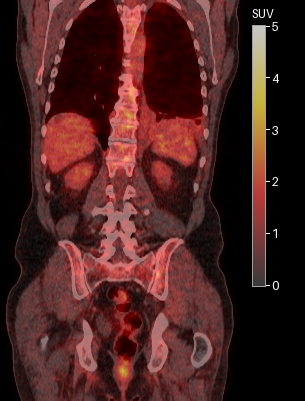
18F-FDG PET/CT, coronal slice; PET fused with CT.
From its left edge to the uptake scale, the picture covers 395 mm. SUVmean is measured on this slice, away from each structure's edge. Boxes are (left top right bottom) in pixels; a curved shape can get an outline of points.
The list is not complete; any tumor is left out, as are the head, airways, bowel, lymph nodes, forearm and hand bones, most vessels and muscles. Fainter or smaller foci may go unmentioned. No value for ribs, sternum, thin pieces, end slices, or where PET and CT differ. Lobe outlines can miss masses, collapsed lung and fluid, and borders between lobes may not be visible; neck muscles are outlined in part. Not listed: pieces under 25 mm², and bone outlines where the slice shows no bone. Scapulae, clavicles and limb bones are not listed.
The plane lies in the back part of the trunk.
| Structure | Location | Uptake |
|---|---|---|
| left kidney | (154 161 171 181) | - |
| right kidney | (65 163 92 188) | mean SUV 1.9 |
| liver | (45 112 94 171) | mean SUV 1.9 |
| lower lobe of the left lung | (144 34 201 117) and (197 120 199 123) | mean SUV 0.6 |
| lower lobe of the right lung | (45 49 120 149) | mean SUV 0.6 |
| upper lobe of the left lung | (144 4 191 44) | mean SUV 0.7 |
| upper lobe of the right lung | (60 0 120 63) | mean SUV 0.5 |
| spleen | (152 122 196 166) | mean SUV 1.8 |
| aorta | (134 37 143 74) | - |
| left gluteus maximus | (190 380 206 400) and (210 294 219 336) | mean SUV 0.7 |
| right gluteus maximus | (17 279 54 400) | mean SUV 0.5 |
| left gluteus medius | (169 247 214 331) | mean SUV 0.8 |
| right gluteus medius | (45 245 69 304) | mean SUV 0.7 |
| left psoas muscle | (136 172 148 188) | - |
| right psoas muscle | (85 165 105 205) | mean SUV 0.8 |
| left pelvic bone | (150 238 182 299) and (148 313 167 372) | mean SUV 1.3 |
| right pelvic bone | (58 240 88 299) and (76 320 96 370) | mean SUV 1.2 |
| sacrum | (82 251 154 291) | mean SUV 1.3 |
| vertebrae (parts of 15 levels) | (122 6 140 21) and (122 22 137 36) and (123 37 133 48) and (124 49 129 51) and (123 60 128 61) and (122 64 129 66) and (122 69 131 76) and (119 77 135 91) and (116 92 137 106) and (110 107 137 125) and (108 124 135 141) and (105 142 135 162) and (106 163 133 177) and (105 186 113 196) and (123 186 135 198) and (91 202 135 231) and (123 204 124 213) and (144 210 148 213) and outline 130,221 133,221 135,229 130,232 129,241 125,246 119,235 110,243 105,233 99,233 103,223 105,223 109,234 112,234 115,230 121,230 123,234 128,234 and (96 238 114 256) and (123 238 142 254) | mean SUV 1.7 |
| right ribs | (80 0 94 8) and (117 4 121 12) and (66 19 72 29) and (59 37 64 48) and (54 54 60 63) and (51 67 56 78) and (48 82 53 93) and (45 101 49 113) and (42 126 45 136) and (42 154 45 164) and (45 182 49 190) | - |
| left ribs | (168 0 179 8) and (141 4 145 10) and (187 21 192 31) and (194 39 198 50) and (197 56 203 65) and (201 71 205 80) and (201 86 205 96) and (202 105 206 115) and (204 129 207 140) and (199 157 204 166) and (194 182 196 190) | - |